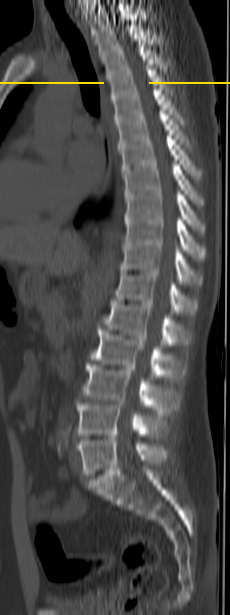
The yellow line on this side view shows where the following axial slice lies.
The line runs through the body of T4.
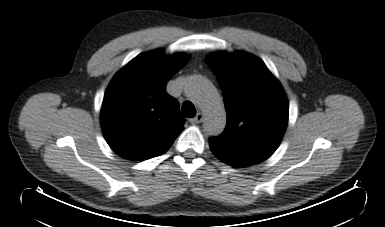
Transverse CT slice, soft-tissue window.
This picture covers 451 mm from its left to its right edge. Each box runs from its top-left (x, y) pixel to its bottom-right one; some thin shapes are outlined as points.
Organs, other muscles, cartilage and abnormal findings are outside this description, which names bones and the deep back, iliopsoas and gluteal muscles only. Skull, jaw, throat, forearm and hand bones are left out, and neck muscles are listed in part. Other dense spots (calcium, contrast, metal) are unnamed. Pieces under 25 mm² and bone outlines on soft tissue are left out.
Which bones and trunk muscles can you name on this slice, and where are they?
The T4 vertebra is at (177, 127) to (203, 152) and (174, 159) to (204, 175). Part of T5 at (175, 156) to (183, 160). Left rib 2 at (262, 57) to (278, 76). Left rib 3: (289, 101) to (296, 124). The left rib 4 is at (267, 142) to (286, 165). Right rib 2: (122, 50) to (138, 65). Right rib 3 at (95, 90) to (102, 111). Right rib 4: (97, 136) to (111, 158). The right rib 5 is at (134, 156) to (166, 169). Sternum at (171, 34) to (224, 50). The left scapula is at outline (318, 138) (329, 141) (330, 145) (315, 149) (306, 162) (287, 171) (276, 182) (272, 193) (265, 189) (254, 192) (258, 184) (272, 180) (305, 160). Right scapula at outline (66, 136) (73, 139) (77, 154) (85, 162) (116, 180) (132, 182) (136, 189) (125, 186) (109, 194) (109, 183) (100, 172) (82, 163) (71, 147) (57, 144) (60, 138). The left paraspinal muscles are at (193, 168) to (223, 189). Right paraspinal muscles: (156, 165) to (185, 189).